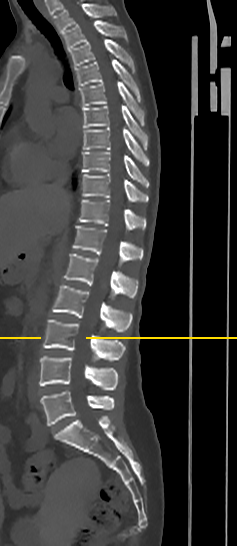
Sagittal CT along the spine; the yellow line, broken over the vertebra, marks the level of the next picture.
The slice is at L3.
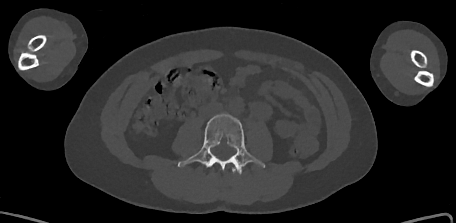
CT, axial slice, bone window.
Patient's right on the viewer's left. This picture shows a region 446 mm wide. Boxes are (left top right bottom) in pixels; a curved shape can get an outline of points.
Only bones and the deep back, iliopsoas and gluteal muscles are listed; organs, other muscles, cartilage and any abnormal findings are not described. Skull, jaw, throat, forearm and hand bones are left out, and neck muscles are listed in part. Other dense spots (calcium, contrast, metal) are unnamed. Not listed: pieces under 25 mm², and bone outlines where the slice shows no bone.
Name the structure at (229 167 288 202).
Left paraspinal muscles.
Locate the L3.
Outline 222,113 241,123 245,149 264,166 248,162 241,167 241,174 231,162 226,163 224,169 218,162 206,166 198,160 179,166 180,161 187,160 202,148 206,124 212,116.
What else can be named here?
Right psoas muscle: (174 118 201 154)
Right paraspinal muscles: (156 167 219 200)
Left psoas muscle: (246 120 271 159)